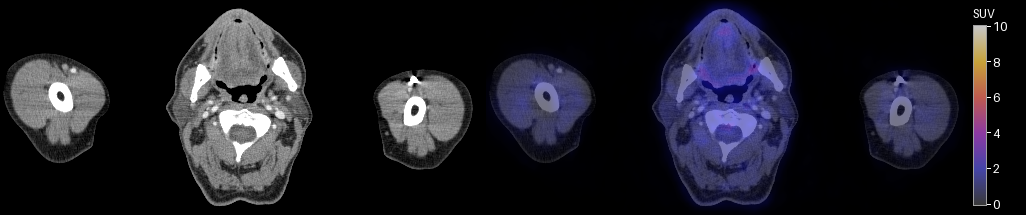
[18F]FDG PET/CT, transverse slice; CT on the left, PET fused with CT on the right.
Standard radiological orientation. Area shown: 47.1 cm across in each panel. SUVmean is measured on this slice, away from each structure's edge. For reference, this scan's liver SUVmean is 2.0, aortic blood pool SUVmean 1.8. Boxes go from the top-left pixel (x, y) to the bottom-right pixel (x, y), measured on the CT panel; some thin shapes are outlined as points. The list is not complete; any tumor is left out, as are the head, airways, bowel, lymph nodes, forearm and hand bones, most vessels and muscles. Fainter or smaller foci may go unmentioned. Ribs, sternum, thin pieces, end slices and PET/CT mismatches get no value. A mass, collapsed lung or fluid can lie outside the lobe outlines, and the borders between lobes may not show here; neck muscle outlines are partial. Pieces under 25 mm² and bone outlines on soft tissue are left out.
Level of the upper cervical spine.
| Structure | Location | Uptake |
|---|---|---|
| left humerus | (404, 96) to (425, 125) | SUVmean about 0.6 |
| right humerus | (49, 82) to (72, 112) | SUVmean about 0.7 |
| cervical vertebra | (220, 109) to (268, 134) and (235, 143) to (248, 159) | SUVmean about 1.8 |
A focus of increased uptake lies at the level of the upper neck, left of the midline, in front of the spine, at (263, 65) to (270, 72); peak SUV 3.1 in this picture.